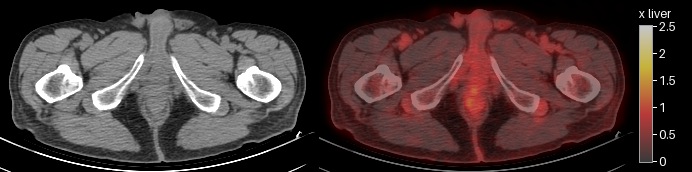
PET/CT with FDG, axial slice; left: CT; right: fused PET/CT.
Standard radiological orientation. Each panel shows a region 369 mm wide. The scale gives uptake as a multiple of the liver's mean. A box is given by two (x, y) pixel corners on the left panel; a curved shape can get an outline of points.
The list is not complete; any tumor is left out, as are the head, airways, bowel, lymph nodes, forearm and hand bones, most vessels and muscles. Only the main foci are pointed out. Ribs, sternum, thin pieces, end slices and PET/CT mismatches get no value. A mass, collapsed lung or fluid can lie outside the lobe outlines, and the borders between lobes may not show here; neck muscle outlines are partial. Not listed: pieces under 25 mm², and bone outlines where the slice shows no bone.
Pelvis.
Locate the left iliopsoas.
At (240, 56)-(251, 67).
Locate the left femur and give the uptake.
At (238, 66)-(281, 102); mean uptake 0.4 times the liver's.
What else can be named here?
Right gluteus maximus: (45, 112)-(135, 149); mean uptake 0.3 times the liver's
Left gluteus maximus: (179, 110)-(261, 148); mean uptake 0.3 times the liver's
Right femur: (35, 65)-(81, 102); mean uptake 0.4 times the liver's
Left inferior pubic (ischiopubic) ramus and ischium: outline (171, 56) (184, 75) (198, 88) (219, 96) (219, 104) (214, 111) (201, 109) (191, 99) (172, 66); mean uptake 0.4 times the liver's
Right iliopsoas: (64, 54)-(74, 65)
Right inferior pubic (ischiopubic) ramus and ischium: outline (140, 55) (143, 55) (143, 61) (122, 91) (119, 102) (109, 109) (101, 110) (96, 107) (92, 95) (119, 81) (130, 71); mean uptake 0.4 times the liver's